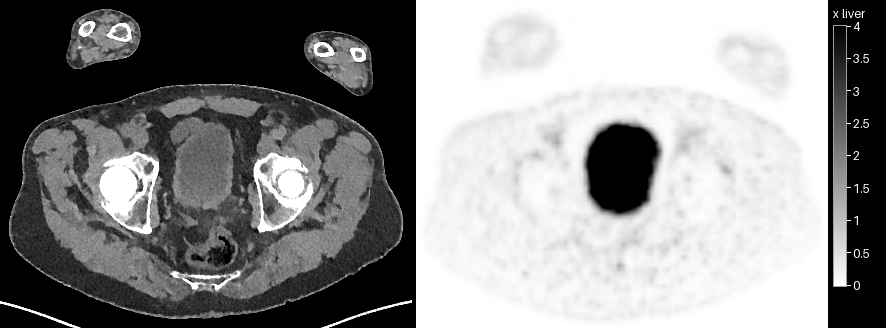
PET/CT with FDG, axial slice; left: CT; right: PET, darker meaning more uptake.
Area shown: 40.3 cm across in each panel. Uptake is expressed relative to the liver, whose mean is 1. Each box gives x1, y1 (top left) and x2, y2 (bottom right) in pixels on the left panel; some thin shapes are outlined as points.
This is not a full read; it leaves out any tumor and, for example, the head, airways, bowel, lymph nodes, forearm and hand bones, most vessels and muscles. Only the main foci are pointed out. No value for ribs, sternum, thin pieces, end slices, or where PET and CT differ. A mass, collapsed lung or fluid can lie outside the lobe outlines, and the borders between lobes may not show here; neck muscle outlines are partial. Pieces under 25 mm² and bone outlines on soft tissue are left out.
The slice passes through the pelvis.
Anatomy and uptake:
- Urinary bladder: x1=174 y1=122 x2=232 y2=206; peak above 4 times the liver's mean, the top of the scale
- Left external iliac or femoral artery: x1=273 y1=125 x2=287 y2=139
- Right external iliac or femoral artery: x1=120 y1=125 x2=133 y2=136
- Left external iliac or femoral vein: x1=257 y1=134 x2=275 y2=153
- Right external iliac or femoral vein: x1=133 y1=128 x2=148 y2=147
- Left gluteus maximus: outline 353,216 356,216 356,222 352,236 336,252 261,292 248,295 229,292 231,283 286,237 324,228; mean uptake 0.2 times the liver's
- Right gluteus maximus: x1=54 y1=219 x2=179 y2=298; mean uptake 0.2 times the liver's
- Left gluteus medius: x1=319 y1=163 x2=367 y2=222; mean uptake 0.2 times the liver's
- Right gluteus medius: x1=39 y1=157 x2=84 y2=219; mean uptake 0.2 times the liver's
- Left gluteus minimus: outline 334,154 341,156 338,175 315,212 308,212 308,203 317,192 328,160; mean uptake 0.2 times the liver's
- Right gluteus minimus: outline 69,160 75,160 79,179 98,200 105,215 96,212 77,190 69,173
- Left iliopsoas: x1=280 y1=126 x2=323 y2=155; mean uptake 0.2 times the liver's
- Right iliopsoas: x1=86 y1=128 x2=125 y2=155; mean uptake 0.2 times the liver's
- Left ilium and acetabulum: x1=253 y1=153 x2=312 y2=232; mean uptake 0.2 times the liver's
- Right ilium and acetabulum: x1=103 y1=151 x2=159 y2=233; mean uptake 0.2 times the liver's
- Sacrum: x1=173 y1=271 x2=239 y2=289
- Left femur: x1=280 y1=172 x2=303 y2=195
- Right femur: x1=97 y1=165 x2=137 y2=203; mean uptake 0.1 times the liver's